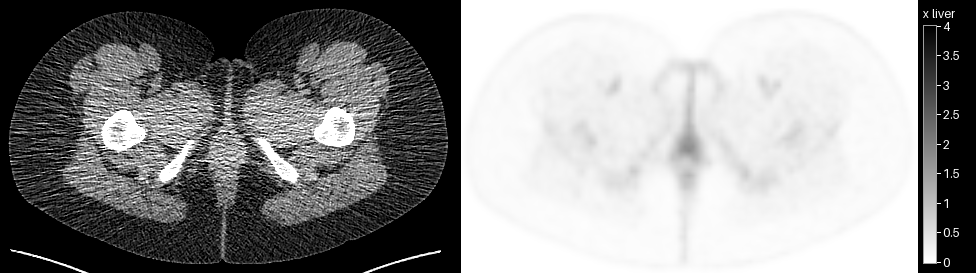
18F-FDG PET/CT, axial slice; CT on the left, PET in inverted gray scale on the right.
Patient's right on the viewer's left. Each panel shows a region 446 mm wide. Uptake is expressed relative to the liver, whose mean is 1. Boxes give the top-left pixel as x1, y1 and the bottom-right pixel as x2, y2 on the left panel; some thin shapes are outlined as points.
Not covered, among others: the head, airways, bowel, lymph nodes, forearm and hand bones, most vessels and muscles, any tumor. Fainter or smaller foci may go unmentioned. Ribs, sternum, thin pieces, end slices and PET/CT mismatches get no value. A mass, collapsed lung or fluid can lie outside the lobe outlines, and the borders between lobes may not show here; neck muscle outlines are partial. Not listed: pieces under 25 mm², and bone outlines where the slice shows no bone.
Pelvic level.
Left gluteus maximus x1=265 y1=148 x2=381 y2=223: mean uptake 0.2 times the liver's. The right gluteus maximus is at x1=71 y1=147 x2=183 y2=220, mean uptake 0.2 times the liver's. Left inferior pubic (ischiopubic) ramus and ischium, outline 258,139 263,139 274,153 295,170 295,181 282,178 276,172, mean uptake 0.6 times the liver's. The right inferior pubic (ischiopubic) ramus and ischium are at outline 191,140 193,143 187,148 178,172 172,178 162,181 159,176 161,170 170,164. Left femur x1=314 y1=106 x2=355 y2=147: mean uptake 0.4 times the liver's. Right femur x1=101 y1=109 x2=144 y2=151: mean uptake 0.4 times the liver's.